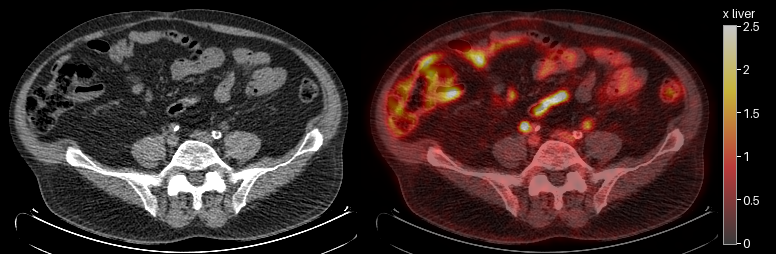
PET/CT with FDG, axial slice; CT on the left, PET fused with CT on the right.
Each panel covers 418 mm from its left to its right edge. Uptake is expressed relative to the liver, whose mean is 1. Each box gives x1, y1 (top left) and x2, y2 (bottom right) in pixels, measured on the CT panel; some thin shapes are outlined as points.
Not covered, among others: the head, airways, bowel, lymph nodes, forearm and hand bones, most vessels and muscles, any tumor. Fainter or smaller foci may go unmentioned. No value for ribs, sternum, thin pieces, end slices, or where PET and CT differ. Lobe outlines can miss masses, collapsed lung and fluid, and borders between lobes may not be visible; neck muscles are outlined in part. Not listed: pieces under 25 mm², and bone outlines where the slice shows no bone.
The slice passes through the pelvis.
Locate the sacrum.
At x1=145 y1=175 x2=160 y2=184 and x1=231 y1=171 x2=244 y2=181.
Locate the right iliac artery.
At x1=169 y1=123 x2=178 y2=131.
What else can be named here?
Left gluteus medius: outline 305,153 310,153 311,159 298,176 264,197 249,197 251,189 262,176 289,165; mean uptake 0.3 times the liver's
Right psoas: x1=133 y1=136 x2=165 y2=165; mean uptake 0.4 times the liver's
Vertebra: x1=161 y1=141 x2=230 y2=175 and outline 181,177 195,188 206,185 210,178 221,189 203,191 200,195 200,206 195,208 194,196 190,191 179,190 173,193; mean uptake 0.7 times the liver's
Left deep back muscles: x1=203 y1=195 x2=231 y2=225; mean uptake 0.3 times the liver's
Left iliac artery: x1=211 y1=131 x2=221 y2=139
Right gluteus medius: x1=79 y1=170 x2=140 y2=204; mean uptake 0.3 times the liver's
Right ilium: outline 69,147 78,149 103,169 144,176 147,188 156,201 154,216 125,180 69,163 66,156; mean uptake 0.6 times the liver's
Left ilium: outline 314,129 317,129 322,139 318,148 258,176 248,190 244,204 235,212 232,198 244,180 245,171 270,168 286,162; mean uptake 0.5 times the liver's
Right deep back muscles: x1=159 y1=193 x2=192 y2=225; mean uptake 0.3 times the liver's
Right iliac vein: x1=167 y1=134 x2=177 y2=145
Left psoas: x1=223 y1=132 x2=258 y2=160; mean uptake 0.3 times the liver's
Left iliacus: x1=251 y1=159 x2=273 y2=167
Left iliac vein: x1=192 y1=130 x2=213 y2=143
There is increased uptake outside the named organs at x1=175 y1=92 x2=205 y2=113, x1=85 y1=89 x2=96 y2=97, x1=114 y1=55 x2=121 y2=63, x1=159 y1=122 x2=167 y2=129 and x1=62 y1=58 x2=71 y2=66 (highest among them: peak above 2.5 times the liver's mean, the top of the scale).